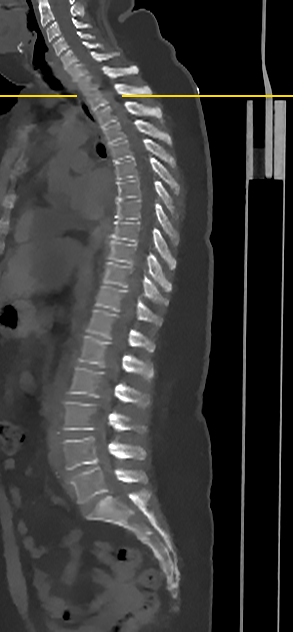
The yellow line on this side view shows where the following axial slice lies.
The line crosses the T1 vertebral body.
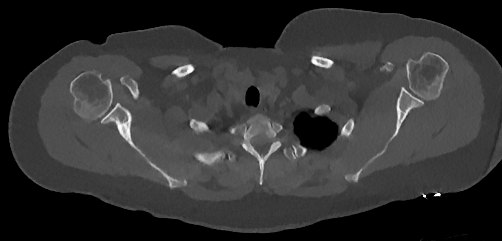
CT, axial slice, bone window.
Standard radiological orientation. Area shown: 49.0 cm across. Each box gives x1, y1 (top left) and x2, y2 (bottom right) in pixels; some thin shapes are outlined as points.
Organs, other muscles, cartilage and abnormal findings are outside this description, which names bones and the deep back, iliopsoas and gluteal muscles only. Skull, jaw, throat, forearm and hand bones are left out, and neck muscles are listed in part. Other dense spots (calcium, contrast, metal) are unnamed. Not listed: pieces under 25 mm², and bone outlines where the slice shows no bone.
Structures:
- T1 vertebra: x1=245 y1=120 x2=274 y2=139 and x1=242 y1=144 x2=259 y2=157
- Part of T2: x1=282 y1=149 x2=294 y2=160 and x1=229 y1=152 x2=238 y2=163 and x1=271 y1=141 x2=281 y2=148
- Left 1st rib: x1=314 y1=102 x2=330 y2=112 and x1=273 y1=123 x2=281 y2=130
- Left 2nd rib: x1=342 y1=118 x2=354 y2=134 and x1=292 y1=145 x2=307 y2=156
- Right 1st rib: x1=188 y1=118 x2=206 y2=131 and x1=231 y1=125 x2=244 y2=133
- Right 2nd rib: x1=191 y1=150 x2=225 y2=163
- Left clavicle: x1=308 y1=55 x2=331 y2=67
- Right clavicle: x1=174 y1=63 x2=196 y2=76
- Left humerus: x1=408 y1=52 x2=448 y2=99
- Right humerus: x1=70 y1=71 x2=112 y2=120
- Left scapula: outline 401,88 410,89 425,103 408,114 385,153 377,157 356,182 351,182 348,175 356,174 382,152 394,136
- Right scapula: outline 114,103 121,104 132,117 130,136 133,143 169,177 184,181 181,186 173,188 166,183 126,143 115,126 99,122 and x1=120 y1=75 x2=136 y2=97
- Left deep back muscles: x1=267 y1=156 x2=295 y2=185
- Right deep back muscles: x1=230 y1=155 x2=257 y2=183